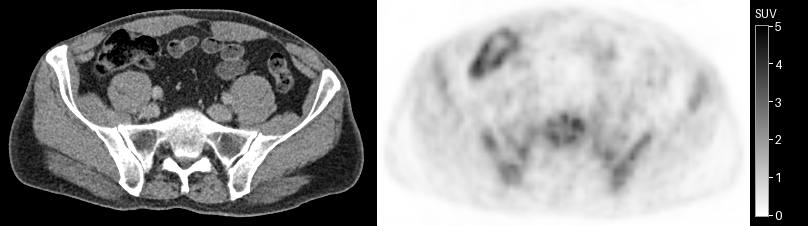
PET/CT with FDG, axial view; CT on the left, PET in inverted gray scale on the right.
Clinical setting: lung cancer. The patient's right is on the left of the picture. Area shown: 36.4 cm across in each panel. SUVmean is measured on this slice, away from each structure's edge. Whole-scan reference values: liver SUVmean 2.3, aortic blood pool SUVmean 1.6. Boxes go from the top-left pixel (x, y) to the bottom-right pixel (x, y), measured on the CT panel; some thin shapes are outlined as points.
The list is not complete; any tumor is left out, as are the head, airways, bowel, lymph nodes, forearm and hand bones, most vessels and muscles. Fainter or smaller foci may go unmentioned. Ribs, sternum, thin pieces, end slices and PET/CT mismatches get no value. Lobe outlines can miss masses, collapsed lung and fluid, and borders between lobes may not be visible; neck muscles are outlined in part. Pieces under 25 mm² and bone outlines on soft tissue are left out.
The slice passes through the pelvis.
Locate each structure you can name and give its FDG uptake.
| Structure | Location | Uptake |
|---|---|---|
| left iliac artery | (222, 93) to (230, 103) | - |
| right iliac artery | (153, 87) to (162, 97) | - |
| left iliac vein | (209, 104) to (232, 121) | SUVmean about 1.5, below the liver |
| right iliac vein | (142, 104) to (158, 117) | - |
| left deep back muscles | (191, 173) to (224, 201) | SUVmean about 0.5 |
| right deep back muscles | (145, 172) to (178, 197) | SUVmean about 0.6 |
| left gluteus maximus | (257, 175) to (305, 198) | SUVmean about 0.5 |
| right gluteus maximus | outline (45, 153) (62, 156) (105, 179) (115, 185) (118, 195) (105, 197) (57, 174) (43, 161) | SUVmean about 0.5 |
| left gluteus medius | outline (334, 98) (341, 102) (341, 117) (332, 146) (319, 157) (284, 174) (260, 180) (257, 173) (266, 159) (280, 145) (310, 127) | SUVmean about 0.7 |
| right gluteus medius | (34, 85) to (115, 174) | SUVmean about 0.8 |
| right gluteus minimus | outline (48, 70) (51, 70) (55, 75) (59, 95) (68, 112) (62, 111) (54, 100) | - |
| left iliopsoas | (229, 76) to (318, 132) | SUVmean about 0.9 |
| right iliopsoas | (71, 72) to (150, 124) | SUVmean about 0.9 |
| left ilium | outline (325, 68) (332, 70) (339, 81) (335, 94) (312, 120) (268, 150) (250, 178) (248, 192) (233, 200) (228, 186) (229, 169) (249, 151) (259, 133) (263, 136) (282, 135) (308, 115) | SUVmean about 2.0 |
| right ilium | outline (60, 45) (65, 45) (71, 94) (76, 106) (102, 127) (121, 125) (118, 132) (122, 143) (142, 169) (138, 195) (126, 191) (119, 183) (119, 169) (105, 142) (63, 100) (56, 70) (46, 60) (52, 48) | SUVmean about 1.8 |
| sacrum | (119, 110) to (255, 169) and outline (168, 158) (182, 170) (187, 170) (205, 158) (210, 164) (210, 171) (197, 169) (189, 172) (185, 188) (175, 171) (163, 169) (163, 161) | SUVmean about 2.1 |